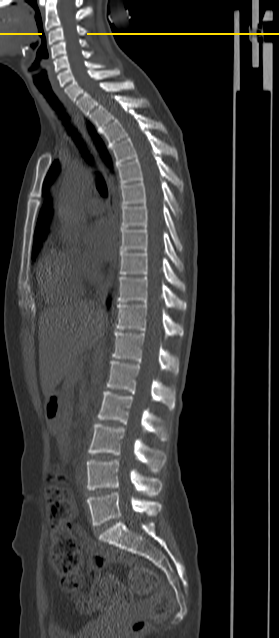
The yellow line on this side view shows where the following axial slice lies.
The line crosses the C3 vertebral body.
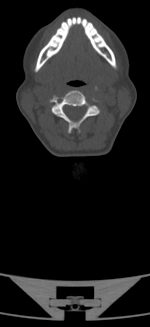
CT, axial slice, bone window.
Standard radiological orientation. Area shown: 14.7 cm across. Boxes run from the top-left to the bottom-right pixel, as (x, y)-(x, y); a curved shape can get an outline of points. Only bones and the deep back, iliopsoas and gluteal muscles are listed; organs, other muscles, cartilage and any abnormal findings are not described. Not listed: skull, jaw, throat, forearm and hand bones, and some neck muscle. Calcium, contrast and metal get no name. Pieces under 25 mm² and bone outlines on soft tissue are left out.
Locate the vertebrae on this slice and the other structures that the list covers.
C3 vertebra: outline (71, 90) (81, 92) (87, 104) (65, 103) (61, 107) (71, 121) (81, 120) (90, 106) (95, 106) (99, 111) (85, 117) (78, 126) (79, 131) (73, 128) (68, 132) (70, 124) (54, 114) (51, 109) (54, 103) (50, 100) (55, 95) (58, 97) (56, 102) (61, 103).